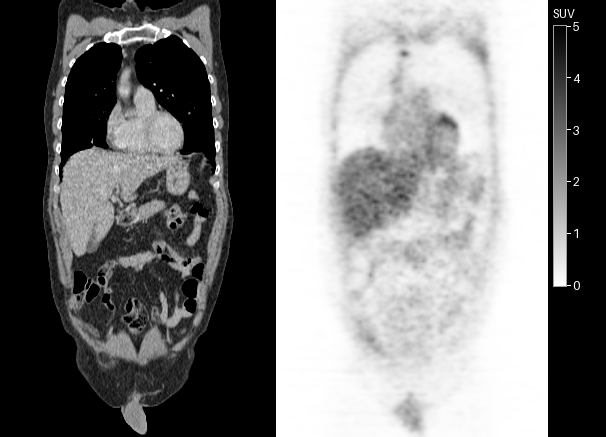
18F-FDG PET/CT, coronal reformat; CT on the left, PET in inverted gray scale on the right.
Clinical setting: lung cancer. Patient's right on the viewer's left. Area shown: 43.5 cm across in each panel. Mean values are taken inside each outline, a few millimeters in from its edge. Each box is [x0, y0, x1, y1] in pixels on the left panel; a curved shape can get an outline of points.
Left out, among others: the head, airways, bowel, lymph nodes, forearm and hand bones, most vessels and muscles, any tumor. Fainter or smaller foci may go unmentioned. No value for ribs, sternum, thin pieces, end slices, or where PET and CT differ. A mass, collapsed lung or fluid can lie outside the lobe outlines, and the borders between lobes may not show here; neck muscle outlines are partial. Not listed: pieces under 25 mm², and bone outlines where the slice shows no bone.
The plane lies in the front part of the trunk.
On this slice:
- Gallbladder: [87, 236, 97, 252]
- Liver: [60, 152, 173, 256]; SUVmean 2.5
- Left lower lobe: [181, 120, 214, 162]; SUVmean 0.2
- Right lower lobe: [61, 120, 106, 164]; SUVmean 0.2
- Right middle lobe: [62, 99, 114, 138]; SUVmean 0.4
- Left upper lobe: [135, 36, 210, 125]; SUVmean 0.3
- Right upper lobe: [64, 43, 120, 102]; SUVmean 0.3
- Pancreas: [131, 199, 164, 218]; SUVmean 1.1
- Stomach: [165, 161, 189, 194] and [120, 214, 138, 224]; SUVmean 1.6
- Myocardium: [144, 111, 186, 155]; SUVmean 2.0
- Right atrium: [104, 105, 123, 143]; SUVmean 1.5
- Left ventricle: [154, 116, 180, 149]; SUVmean 2.0
- Right ventricle: [116, 101, 155, 153]; SUVmean 1.6
- Aorta: [118, 69, 129, 95]
- Portal and splenic vein: [110, 195, 117, 202]
- Pulmonary artery: [134, 86, 154, 104]; SUVmean 1.5
- Sternum: [118, 24, 157, 42]
- Right ribs: [104, 32, 117, 42] and [87, 43, 92, 50] and [70, 60, 74, 67] and [62, 77, 65, 85] and [59, 98, 63, 106] and [57, 120, 61, 128] and [56, 144, 60, 153] and [55, 167, 58, 173]
- Left ribs: [158, 28, 169, 37] and [183, 39, 188, 46] and [200, 56, 205, 65] and [207, 75, 212, 83] and [210, 96, 214, 106] and [212, 118, 217, 127] and [215, 143, 219, 151] and [215, 165, 218, 173] and [214, 182, 218, 185]